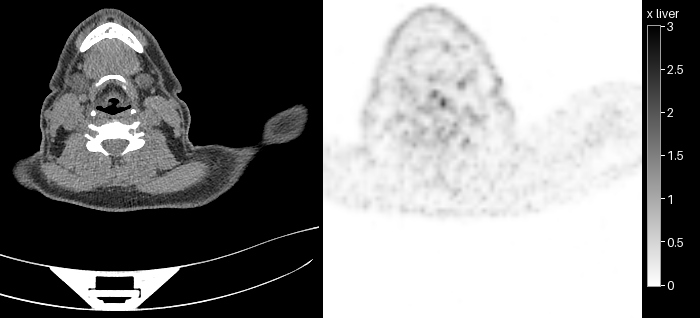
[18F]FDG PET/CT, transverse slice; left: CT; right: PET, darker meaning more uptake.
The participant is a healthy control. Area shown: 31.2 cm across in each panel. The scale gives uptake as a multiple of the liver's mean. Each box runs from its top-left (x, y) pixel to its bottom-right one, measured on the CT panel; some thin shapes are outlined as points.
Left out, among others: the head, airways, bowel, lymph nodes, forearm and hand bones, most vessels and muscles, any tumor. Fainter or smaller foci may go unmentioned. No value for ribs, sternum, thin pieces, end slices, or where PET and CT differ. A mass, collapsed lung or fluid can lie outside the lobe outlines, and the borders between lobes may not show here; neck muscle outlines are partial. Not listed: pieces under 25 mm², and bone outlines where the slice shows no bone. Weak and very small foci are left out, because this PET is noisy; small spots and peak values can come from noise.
Level of the middle cervical spine.
Structures:
Left paraspinal muscles (part): (124, 156) to (145, 179); about 0.3 x liver
Right paraspinal muscles (part): (84, 162) to (105, 176); about 0.4 x liver
Cervical vertebra: (86, 122) to (143, 155); about 0.7 x liver